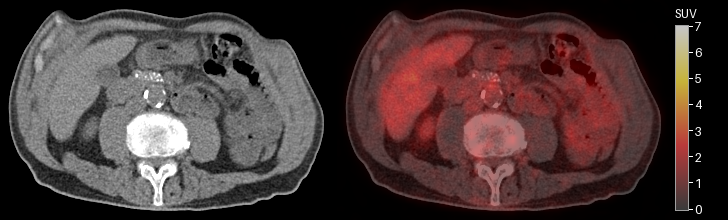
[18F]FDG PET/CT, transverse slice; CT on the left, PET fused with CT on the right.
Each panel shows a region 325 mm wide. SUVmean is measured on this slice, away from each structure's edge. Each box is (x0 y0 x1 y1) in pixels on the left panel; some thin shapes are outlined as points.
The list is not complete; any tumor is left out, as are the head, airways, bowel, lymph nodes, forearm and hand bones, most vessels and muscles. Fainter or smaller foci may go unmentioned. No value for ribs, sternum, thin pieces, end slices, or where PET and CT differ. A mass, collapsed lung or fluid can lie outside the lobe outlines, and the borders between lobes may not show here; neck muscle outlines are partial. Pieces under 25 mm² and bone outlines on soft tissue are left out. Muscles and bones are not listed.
Abdomen.
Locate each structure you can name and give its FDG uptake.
Anatomy and uptake:
Gallbladder: (97 65 119 85); SUVmean 1.4
Right kidney: (86 123 94 136)
Liver: (49 35 136 139); SUVmean 2.1
Stomach: (138 40 197 65); SUVmean 1.2
Aorta: (144 85 165 105); SUVmean 1.6
Inferior vena cava: (128 97 145 110)